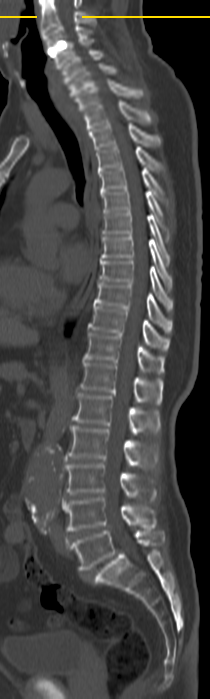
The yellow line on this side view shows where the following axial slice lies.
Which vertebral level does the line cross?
The slice is at C2.
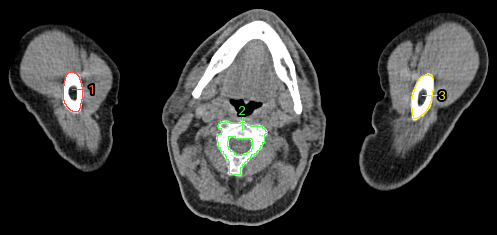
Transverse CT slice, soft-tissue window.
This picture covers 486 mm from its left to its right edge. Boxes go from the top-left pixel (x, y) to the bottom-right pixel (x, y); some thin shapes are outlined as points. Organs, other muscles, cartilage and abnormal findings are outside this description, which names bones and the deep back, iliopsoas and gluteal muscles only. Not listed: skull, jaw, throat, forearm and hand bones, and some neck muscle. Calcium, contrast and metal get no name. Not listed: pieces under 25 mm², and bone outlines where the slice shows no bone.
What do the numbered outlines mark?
1: right humerus
2: C2 vertebra
3: left humerus